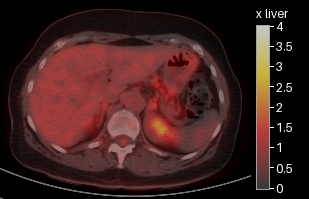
PET/CT with FDG, transverse slice; PET fused with CT.
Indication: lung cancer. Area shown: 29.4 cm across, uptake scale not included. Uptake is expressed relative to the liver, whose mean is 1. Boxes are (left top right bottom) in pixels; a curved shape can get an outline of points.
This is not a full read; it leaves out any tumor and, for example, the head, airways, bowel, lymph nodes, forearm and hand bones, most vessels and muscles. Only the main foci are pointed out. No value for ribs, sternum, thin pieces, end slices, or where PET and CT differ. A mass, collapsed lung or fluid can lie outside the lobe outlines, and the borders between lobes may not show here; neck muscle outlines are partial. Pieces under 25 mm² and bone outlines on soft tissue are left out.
The slice passes through the abdomen.
[{"structure": "left adrenal gland", "location": "(146 102 156 113)"}, {"structure": "right adrenal gland", "location": "(96 102 107 126)"}, {"structure": "left kidney", "location": "(144 114 166 142)", "uptake": "mean uptake 1.4 times the liver's"}, {"structure": "liver", "location": "(31 43 179 146)", "uptake": "mean uptake on this slice 1.0 times the whole liver's mean"}, {"structure": "pancreas", "location": "(163 105 175 115)"}, {"structure": "spleen", "location": "(166 110 217 151)"}, {"structure": "stomach", "location": "(163 50 197 94)", "uptake": "mean uptake 0.8 times the liver's"}, {"structure": "aorta", "location": "(123 91 144 111)", "uptake": "mean uptake 0.9 times the liver's"}, {"structure": "inferior vena cava", "location": "(103 93 117 102)"}, {"structure": "portal and splenic vein", "location": "(94 77 106 83)"}, {"structure": "left deep back muscles", "location": "(125 151 174 174)", "uptake": "mean uptake 0.4 times the liver's"}, {"structure": "right deep back muscles", "location": "(68 150 115 169)", "uptake": "mean uptake 0.4 times the liver's"}, {"structure": "vertebra", "location": "(108 111 138 138) and (109 145 133 167)"}, {"structure": "right ribs", "location": "(54 42 62 48) and (39 59 45 68) and (28 81 32 91) and (27 116 34 130) and (88 142 99 147) and (52 144 64 152)"}, {"structure": "left ribs", "location": "(194 46 202 53) and (210 66 215 75) and (219 90 223 101) and (213 124 220 137) and (150 149 165 155) and (183 152 196 159)"}]
On PET there is increased uptake at (154 121 165 133), in or next to the left kidney (peak uptake 2.4 times the liver's mean).